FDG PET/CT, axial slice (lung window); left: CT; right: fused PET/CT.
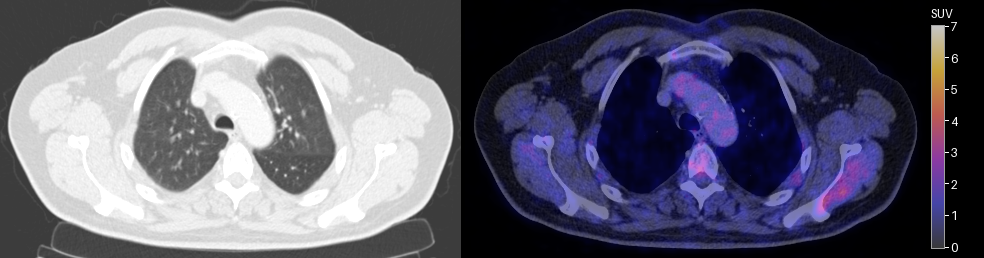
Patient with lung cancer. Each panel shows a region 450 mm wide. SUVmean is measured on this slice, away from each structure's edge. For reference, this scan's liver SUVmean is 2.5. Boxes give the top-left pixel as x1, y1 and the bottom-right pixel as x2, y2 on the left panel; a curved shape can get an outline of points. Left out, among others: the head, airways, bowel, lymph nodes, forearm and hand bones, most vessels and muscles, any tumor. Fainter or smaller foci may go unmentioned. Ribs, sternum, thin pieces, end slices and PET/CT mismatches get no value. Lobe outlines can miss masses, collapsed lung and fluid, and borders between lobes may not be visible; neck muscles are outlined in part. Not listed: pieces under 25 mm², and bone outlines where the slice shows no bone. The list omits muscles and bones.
Chest.
Structures:
- Lower lobe of the left lung: x1=253 y1=147 x2=333 y2=194; mean SUV 0.5, well below the liver
- Upper lobe of the left lung: x1=257 y1=55 x2=334 y2=154; mean SUV 0.6, well below the liver
- Upper lobe of the right lung: x1=133 y1=58 x2=227 y2=191; mean SUV 0.5, well below the liver
- Aorta: x1=220 y1=81 x2=272 y2=145; mean SUV 1.6, below the liver